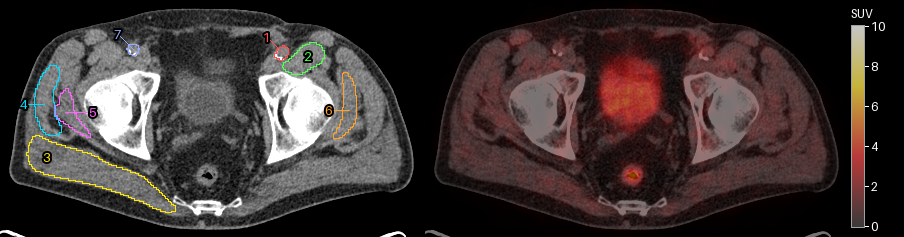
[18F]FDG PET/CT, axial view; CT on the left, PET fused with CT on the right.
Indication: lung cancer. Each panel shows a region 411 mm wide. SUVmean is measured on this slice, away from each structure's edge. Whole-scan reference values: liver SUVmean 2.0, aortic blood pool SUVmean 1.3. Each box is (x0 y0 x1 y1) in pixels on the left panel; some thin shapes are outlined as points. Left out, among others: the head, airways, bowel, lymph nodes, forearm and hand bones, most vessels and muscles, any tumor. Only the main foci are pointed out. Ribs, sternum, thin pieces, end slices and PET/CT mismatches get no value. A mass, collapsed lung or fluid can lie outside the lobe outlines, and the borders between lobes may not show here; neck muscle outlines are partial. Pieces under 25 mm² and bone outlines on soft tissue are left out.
Pelvic level.
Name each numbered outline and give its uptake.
1: left external iliac or femoral artery
2: left iliopsoas muscle, mean SUV 1.2
3: right gluteus maximus, mean SUV 0.8
4: right gluteus medius, mean SUV 0.8
5: right gluteus minimus, mean SUV 1.1
6: left gluteus minimus, mean SUV 1.1
7: right external iliac or femoral artery
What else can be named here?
Bladder: (175 71 234 124); SUV up to 4.8 here
Left external iliac or femoral vein: (263 55 276 71)
Right external iliac or femoral vein: (137 50 150 64)
Left gluteus maximus: outline 383,141 392,142 398,155 395,172 388,177 326,181 291,192 262,208 246,208 246,201 252,193 271,176 314,159 364,152; mean SUV 0.7
Left gluteus medius: (349 81 379 149); mean SUV 0.8
Right iliopsoas muscle: (94 41 131 69); mean SUV 0.8
Left pelvic bone around the acetabulum: (259 72 319 163); mean SUV 0.8
Right pelvic bone around the acetabulum: (100 70 159 160); mean SUV 0.8
Sacrum: outline 174,196 189,205 194,201 216,201 228,205 237,198 241,199 241,203 238,206 226,206 221,214 216,214 213,209 202,209 196,214 185,204 172,200
Left femur: (283 84 334 134); mean SUV 0.4
Right femur: (84 78 133 130); mean SUV 0.3
On PET there is increased uptake at (182 97 206 112), (189 85 207 94) and (210 83 221 98), in or next to the bladder (brightest of these: SUV up to 4.8 here).
There is also increased uptake at (202 172 213 179) (SUV up to 5.7 here), outside the named organs.